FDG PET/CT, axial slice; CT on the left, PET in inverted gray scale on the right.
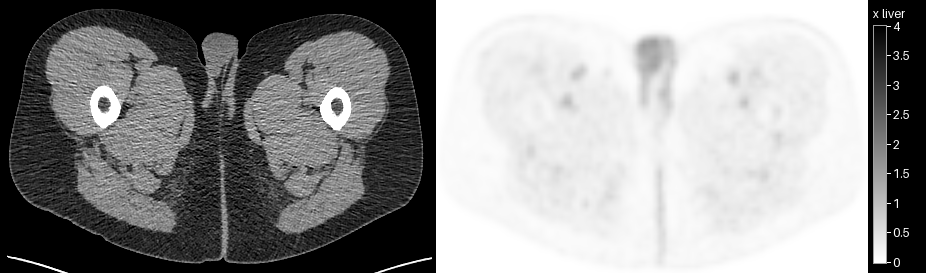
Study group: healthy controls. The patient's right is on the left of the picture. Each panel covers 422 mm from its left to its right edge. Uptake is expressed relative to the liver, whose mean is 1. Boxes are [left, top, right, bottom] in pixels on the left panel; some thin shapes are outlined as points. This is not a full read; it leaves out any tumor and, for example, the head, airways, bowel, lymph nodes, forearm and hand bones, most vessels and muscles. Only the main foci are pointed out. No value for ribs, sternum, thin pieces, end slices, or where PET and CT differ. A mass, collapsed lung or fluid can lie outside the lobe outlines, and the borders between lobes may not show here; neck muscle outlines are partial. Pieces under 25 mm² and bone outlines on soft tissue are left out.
Upper thighs.
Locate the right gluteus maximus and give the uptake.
At [78, 156, 173, 228]; about 0.3 x liver.
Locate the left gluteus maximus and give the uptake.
At [284, 155, 360, 231]; about 0.3 x liver.
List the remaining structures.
Left femur: [320, 86, 350, 130]; about 0.3 x liver
Right femur: [90, 85, 120, 128]; about 0.2 x liver